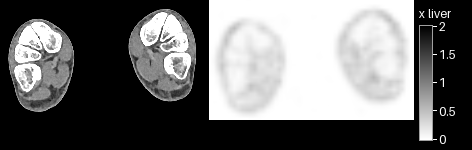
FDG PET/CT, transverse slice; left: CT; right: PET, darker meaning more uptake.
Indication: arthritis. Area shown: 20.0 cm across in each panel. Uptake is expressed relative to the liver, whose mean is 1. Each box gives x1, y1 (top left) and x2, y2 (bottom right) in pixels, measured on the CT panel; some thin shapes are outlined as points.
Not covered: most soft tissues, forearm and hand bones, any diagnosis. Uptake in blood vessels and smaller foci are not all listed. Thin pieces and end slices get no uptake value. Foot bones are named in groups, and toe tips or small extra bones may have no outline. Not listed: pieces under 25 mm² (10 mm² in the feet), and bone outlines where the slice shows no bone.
Ankle or foot level.
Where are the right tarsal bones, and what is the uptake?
At x1=15 y1=21 x2=62 y2=91; mean uptake 0.1 times the liver's.
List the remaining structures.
Left tarsal bones: x1=141 y1=12 x2=191 y2=79; mean uptake 0.1 times the liver's